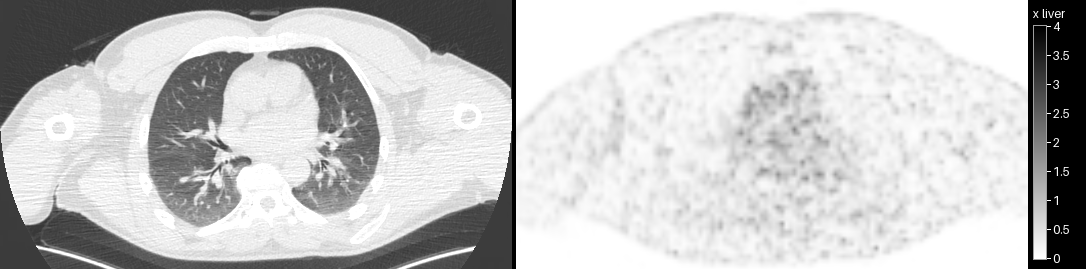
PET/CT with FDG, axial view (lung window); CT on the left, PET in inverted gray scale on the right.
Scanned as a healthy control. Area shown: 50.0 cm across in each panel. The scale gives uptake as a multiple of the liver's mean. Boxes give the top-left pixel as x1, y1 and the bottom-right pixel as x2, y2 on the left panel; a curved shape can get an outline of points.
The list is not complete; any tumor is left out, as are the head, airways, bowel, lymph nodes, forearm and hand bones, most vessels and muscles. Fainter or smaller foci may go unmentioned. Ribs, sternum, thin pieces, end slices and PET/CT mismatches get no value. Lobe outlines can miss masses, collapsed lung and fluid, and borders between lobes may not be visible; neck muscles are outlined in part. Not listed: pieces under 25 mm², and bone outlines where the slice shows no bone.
The slice passes through the chest.
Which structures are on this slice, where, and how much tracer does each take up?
Left lower lobe, x1=293 y1=158 x2=372 y2=212, mean uptake 0.5 times the liver's. Right lower lobe, x1=150 y1=155 x2=251 y2=226, mean uptake 0.4 times the liver's. The right middle lobe is at x1=149 y1=92 x2=221 y2=163, mean uptake 0.3 times the liver's. The left upper lobe is at x1=267 y1=47 x2=380 y2=177, mean uptake 0.2 times the liver's. Right upper lobe x1=163 y1=52 x2=252 y2=106: mean uptake 0.2 times the liver's. The left atrium is at x1=243 y1=117 x2=299 y2=152, mean uptake 0.9 times the liver's. Right atrium: x1=226 y1=90 x2=230 y2=104. Aorta x1=230 y1=75 x2=264 y2=109 and x1=282 y1=156 x2=309 y2=183: mean uptake 0.9 times the liver's. Main pulmonary artery, x1=268 y1=67 x2=297 y2=102, mean uptake 0.9 times the liver's. Left deep back muscles, x1=275 y1=217 x2=311 y2=241, mean uptake 0.5 times the liver's. Right deep back muscles, x1=224 y1=219 x2=267 y2=244, mean uptake 0.4 times the liver's. Left humerus x1=453 y1=103 x2=481 y2=129: mean uptake 0.3 times the liver's. Right humerus x1=45 y1=113 x2=74 y2=140: mean uptake 0.4 times the liver's. The left scapula is at outline 386,206 388,206 388,210 378,227 360,242 353,243 351,238 364,226 375,220. Sternum at x1=246 y1=36 x2=279 y2=51. Vertebrae (parts of two levels) at x1=241 y1=163 x2=280 y2=187 and outline 271,191 279,193 280,203 288,207 287,212 271,212 277,202 273,196 266,193 259,200 259,206 265,213 254,216 247,226 241,227 240,220 254,207 255,194 and x1=261 y1=213 x2=277 y2=226 and x1=288 y1=216 x2=296 y2=223. Right ribs at x1=181 y1=46 x2=200 y2=59 and x1=140 y1=116 x2=148 y2=146 and x1=140 y1=173 x2=150 y2=193 and outline 242,190 250,194 251,202 241,212 236,223 227,229 200,235 198,231 222,219 239,204 and x1=155 y1=210 x2=173 y2=227. The left ribs are at outline 335,45 344,51 362,71 376,94 377,102 371,98 348,60 335,50 and x1=380 y1=137 x2=387 y2=158 and x1=372 y1=176 x2=382 y2=192 and outline 285,185 301,205 322,217 323,221 309,222 301,219 283,199 282,190 and x1=349 y1=205 x2=365 y2=218.